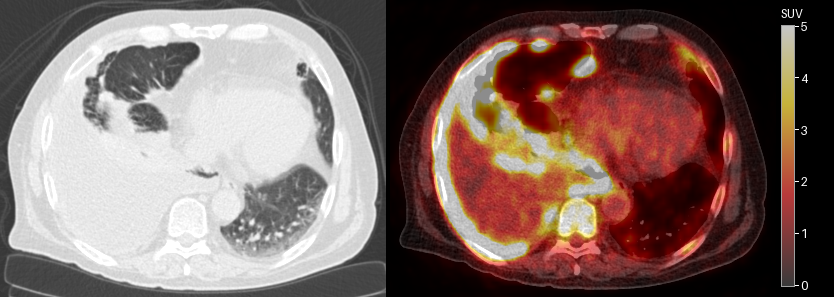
FDG PET/CT, axial slice (lung window); left: CT; right: fused PET/CT.
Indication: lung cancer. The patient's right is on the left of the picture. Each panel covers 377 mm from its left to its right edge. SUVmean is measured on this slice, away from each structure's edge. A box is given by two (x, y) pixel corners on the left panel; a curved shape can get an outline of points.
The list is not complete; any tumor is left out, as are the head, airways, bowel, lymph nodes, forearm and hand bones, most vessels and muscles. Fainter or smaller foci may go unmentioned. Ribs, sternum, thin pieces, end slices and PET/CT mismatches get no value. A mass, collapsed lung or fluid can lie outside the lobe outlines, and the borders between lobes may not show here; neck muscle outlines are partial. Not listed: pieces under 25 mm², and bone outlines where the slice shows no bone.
Chest.
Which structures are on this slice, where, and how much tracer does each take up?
The left lower lobe is at (221, 165)-(326, 258), SUVmean about 0.8. Left upper lobe, (296, 64)-(334, 172), SUVmean about 0.8. Myocardium outline (290, 99) (300, 102) (311, 113) (312, 129) (308, 141) (297, 160) (283, 172) (272, 177) (253, 175) (239, 158) (239, 139) (269, 108): SUVmean about 1.5. The right atrium is at (186, 94)-(234, 157), SUVmean about 1.9. Left ventricle, (247, 110)-(306, 163), SUVmean about 1.6. Right ventricle (216, 81)-(292, 138): SUVmean about 1.4. The aorta is at (212, 190)-(240, 221), SUVmean about 1.7. The inferior vena cava is at (186, 139)-(215, 163). Left deep back muscles, (192, 256)-(235, 277), SUVmean about 1.1. The right deep back muscles are at (138, 256)-(180, 275), SUVmean about 1.1. Vertebrae (parts of two levels): (168, 200)-(206, 237) and (153, 241)-(210, 260) and (184, 264)-(189, 274). Right ribs at (64, 54)-(92, 81) and (42, 118)-(51, 150) and (44, 174)-(57, 209) and outline (76, 241) (94, 248) (102, 255) (109, 256) (117, 264) (98, 263) (85, 252) (82, 252) (76, 246). Left ribs at (315, 65)-(332, 95) and (333, 131)-(342, 166) and (321, 187)-(334, 217) and outline (312, 236) (314, 238) (311, 243) (299, 255) (280, 266) (272, 267) (284, 258) (283, 255) (286, 251).
Increased uptake in the chest, right of the midline covers (42, 41)-(224, 260) (peak over SUV 5, where the scale ends). There is a focus of increased uptake in the right lung field (peak over SUV 5, where the scale ends), at (139, 39)-(160, 52). A focus of increased uptake lies in the chest, near the midline, at (181, 55)-(206, 77); peak over SUV 5, where the scale ends. There is a focus of increased uptake in the chest, right of the midline (peak over SUV 5, where the scale ends), at (150, 86)-(165, 98). Focal uptake in the chest, left of the midline, next to the left upper lobe, at (290, 49)-(306, 62): peak SUV 3.8 in this picture. Focal uptake in the chest, left of the midline, next to the spine, at (202, 205)-(206, 226): peak SUV 3.5 in this picture. At the edge of a vertebra, degenerative change or muscle can take up FDG; infection, inflammation or a tumor can look the same.